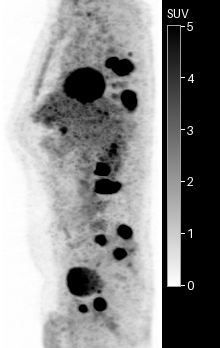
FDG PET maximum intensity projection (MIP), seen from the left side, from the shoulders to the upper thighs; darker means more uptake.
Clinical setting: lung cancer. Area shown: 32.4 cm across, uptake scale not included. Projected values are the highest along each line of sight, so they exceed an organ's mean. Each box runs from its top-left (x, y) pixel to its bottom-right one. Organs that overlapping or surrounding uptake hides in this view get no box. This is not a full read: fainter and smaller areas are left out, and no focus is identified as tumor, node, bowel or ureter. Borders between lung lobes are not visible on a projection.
[{"structure": "heart", "location": "(48, 62) to (109, 101)", "uptake": "peak above SUV 5, the top of the scale"}, {"structure": "urinary bladder", "location": "(65, 267) to (103, 298)", "uptake": "peak above SUV 5, the top of the scale"}, {"structure": "kidney region", "location": "(92, 134) to (125, 192)", "uptake": "peak above SUV 5, the top of the scale"}]
There is a focus of increased uptake at the level of the chest (peak above SUV 5, the top of the scale), at (119, 88) to (137, 111). Increased uptake at the level of the chest covers (103, 55) to (135, 76) (peak above SUV 5, the top of the scale). Increased uptake at the level of the abdomen covers (92, 178) to (121, 194) (peak above SUV 5, the top of the scale). Focal uptake at the level of the pelvis, at (115, 223) to (132, 240): peak above SUV 5, the top of the scale. There is a focus of increased uptake at the level of the abdomen (peak above SUV 5, the top of the scale), at (93, 161) to (111, 176). Focal uptake at the level of the pelvis, at (112, 247) to (127, 260): peak above SUV 5, the top of the scale.